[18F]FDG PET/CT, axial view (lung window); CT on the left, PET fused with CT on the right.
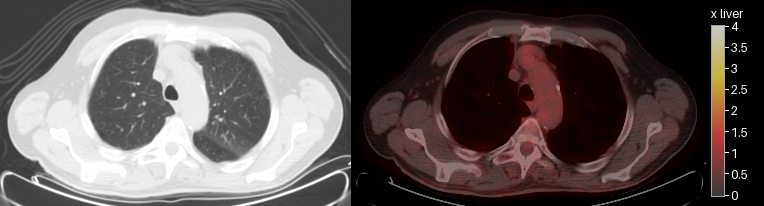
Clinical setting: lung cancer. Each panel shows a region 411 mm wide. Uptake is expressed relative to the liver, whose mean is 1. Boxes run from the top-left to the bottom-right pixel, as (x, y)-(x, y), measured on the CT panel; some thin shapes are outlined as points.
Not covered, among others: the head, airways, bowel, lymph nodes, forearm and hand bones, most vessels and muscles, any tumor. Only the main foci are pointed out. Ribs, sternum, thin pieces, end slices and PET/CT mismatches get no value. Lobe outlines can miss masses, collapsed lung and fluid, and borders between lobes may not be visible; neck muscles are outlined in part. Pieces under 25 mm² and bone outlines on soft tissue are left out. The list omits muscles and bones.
Thoracic level.
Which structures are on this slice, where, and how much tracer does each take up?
Left lower lobe, (193, 132)-(241, 163), mean uptake 0.2 times the liver's. The left upper lobe is at (192, 46)-(269, 155), mean uptake 0.2 times the liver's. Right upper lobe, (87, 38)-(173, 150), mean uptake 0.2 times the liver's. The aorta is at (175, 64)-(208, 128), mean uptake 0.7 times the liver's.